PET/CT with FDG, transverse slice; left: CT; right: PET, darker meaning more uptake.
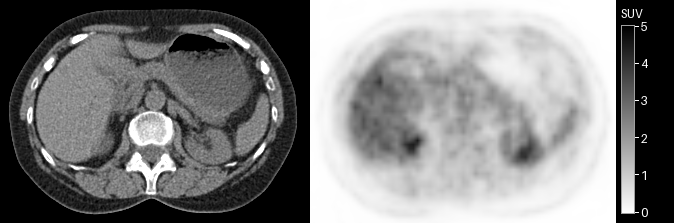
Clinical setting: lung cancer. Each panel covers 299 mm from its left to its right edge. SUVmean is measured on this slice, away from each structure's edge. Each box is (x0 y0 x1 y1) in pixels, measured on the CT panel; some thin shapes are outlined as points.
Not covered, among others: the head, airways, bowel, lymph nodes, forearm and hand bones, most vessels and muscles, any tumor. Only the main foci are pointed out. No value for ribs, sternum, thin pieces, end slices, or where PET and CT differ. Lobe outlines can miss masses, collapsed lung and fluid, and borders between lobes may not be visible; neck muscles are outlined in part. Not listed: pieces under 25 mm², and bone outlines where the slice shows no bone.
Abdominal level.
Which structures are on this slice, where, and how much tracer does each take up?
The gallbladder is at (94 64 106 74). The left kidney is at (185 128 232 163), SUVmean about 3.1, above the liver. Right kidney at (99 135 112 152). Liver (36 35 123 161) and (125 39 167 58): SUVmean about 2.6. Pancreas, outline 151,61 163,64 197,105 220,115 221,121 197,115 158,75 148,75 144,79 140,94 122,97 119,87 125,76 133,68, SUVmean about 2.1, below the liver. Spleen (236 95 269 154): SUVmean about 2.0, below the liver. Stomach, (164 35 247 115), SUVmean about 0.7, well below the liver. Aorta (145 88 166 109): SUVmean about 2.2, below the liver. Inferior vena cava at (125 96 140 107). Left deep back muscles, (159 165 220 195), SUVmean about 0.9. Right deep back muscles, (81 168 143 195), SUVmean about 1.0. Left psoas at (176 130 180 146). The right psoas is at (121 131 127 150). Vertebrae (parts of two levels) (128 111 172 146) and (127 151 140 171) and (162 153 175 171) and (134 161 167 194): SUVmean about 1.7. Right ribs: (45 58 53 69) and (31 78 38 87) and (27 107 32 121) and (42 148 53 164) and (70 165 83 169). Left ribs at (262 67 267 72) and (267 78 273 89) and (273 107 277 118) and (254 142 264 157).
Increased uptake in or close to the right kidney lies at (96 139 108 149); peak SUV 4.4 in this picture.